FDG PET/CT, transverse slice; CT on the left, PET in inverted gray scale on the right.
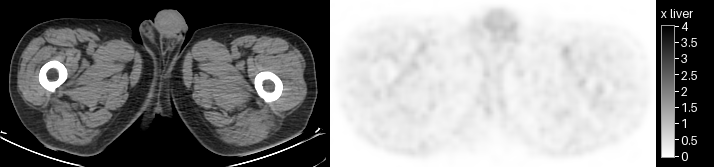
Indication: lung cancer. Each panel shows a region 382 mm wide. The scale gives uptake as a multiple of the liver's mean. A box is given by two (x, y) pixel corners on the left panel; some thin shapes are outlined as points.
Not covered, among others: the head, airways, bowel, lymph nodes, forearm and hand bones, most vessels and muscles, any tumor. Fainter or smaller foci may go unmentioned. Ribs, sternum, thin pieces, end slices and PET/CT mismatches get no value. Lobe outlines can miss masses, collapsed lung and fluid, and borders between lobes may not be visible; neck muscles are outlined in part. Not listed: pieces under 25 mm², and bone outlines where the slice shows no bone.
Level of the upper thighs, below the pelvic bones.
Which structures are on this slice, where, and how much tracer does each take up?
Structures:
- Left gluteus maximus: (223, 110)-(273, 141); mean uptake 0.3 times the liver's
- Right gluteus maximus: (47, 105)-(93, 141); mean uptake 0.3 times the liver's
- Left femur: (254, 71)-(282, 101); mean uptake 0.4 times the liver's
- Right femur: (39, 60)-(67, 90); mean uptake 0.3 times the liver's